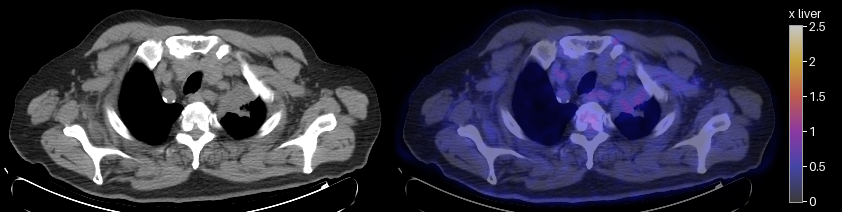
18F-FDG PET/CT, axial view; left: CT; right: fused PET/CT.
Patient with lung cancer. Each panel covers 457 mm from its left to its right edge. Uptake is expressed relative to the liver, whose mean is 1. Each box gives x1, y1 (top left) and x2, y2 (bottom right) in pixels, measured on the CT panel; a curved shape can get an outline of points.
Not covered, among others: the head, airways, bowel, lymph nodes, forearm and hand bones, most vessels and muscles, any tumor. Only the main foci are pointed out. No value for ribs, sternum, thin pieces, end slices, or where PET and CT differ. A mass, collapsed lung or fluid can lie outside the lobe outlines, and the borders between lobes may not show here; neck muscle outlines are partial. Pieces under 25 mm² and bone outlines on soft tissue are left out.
The slice passes through the thoracic inlet.
Anatomy and uptake:
- Left upper lobe: x1=221 y1=98 x2=264 y2=138
- Right upper lobe: x1=120 y1=65 x2=182 y2=143; mean uptake 0.2 times the liver's
- Left thyroid lobe: x1=198 y1=58 x2=221 y2=83; mean uptake 0.4 times the liver's
- Right thyroid lobe: x1=177 y1=61 x2=197 y2=80
- Left deep back muscles: x1=201 y1=143 x2=230 y2=167; mean uptake 0.3 times the liver's
- Right deep back muscles: x1=164 y1=145 x2=191 y2=170; mean uptake 0.3 times the liver's
- Left clavicle: x1=216 y1=44 x2=228 y2=57
- Right clavicle: x1=170 y1=50 x2=184 y2=57
- Left scapula: outline 327,114 334,117 335,125 317,136 310,158 311,170 306,172 303,150 295,144 284,144 302,136 317,118; mean uptake 0.3 times the liver's
- Right scapula: outline 74,125 82,128 93,147 115,149 126,156 111,153 99,160 100,183 94,180 94,162 80,141 64,132 66,126; mean uptake 0.3 times the liver's
- Sternum: x1=167 y1=36 x2=220 y2=54
- Vertebrae (parts of two levels): x1=189 y1=103 x2=207 y2=111 and x1=182 y1=107 x2=207 y2=131 and outline 206,133 211,134 212,138 205,142 199,150 197,166 193,167 194,157 191,148 177,138 178,136 189,138 196,142; mean uptake 0.7 times the liver's
- Right ribs: x1=136 y1=41 x2=159 y2=68 and x1=108 y1=111 x2=129 y2=138
- Left ribs: outline 245,68 272,94 271,100 265,100 254,93 244,75 and x1=260 y1=114 x2=279 y2=135 and x1=212 y1=118 x2=217 y2=125